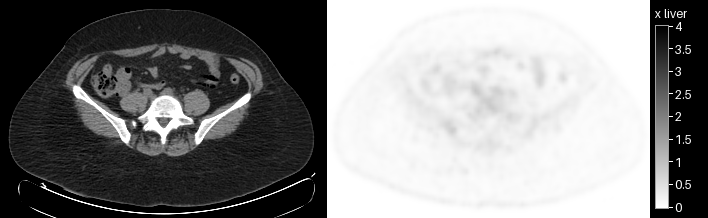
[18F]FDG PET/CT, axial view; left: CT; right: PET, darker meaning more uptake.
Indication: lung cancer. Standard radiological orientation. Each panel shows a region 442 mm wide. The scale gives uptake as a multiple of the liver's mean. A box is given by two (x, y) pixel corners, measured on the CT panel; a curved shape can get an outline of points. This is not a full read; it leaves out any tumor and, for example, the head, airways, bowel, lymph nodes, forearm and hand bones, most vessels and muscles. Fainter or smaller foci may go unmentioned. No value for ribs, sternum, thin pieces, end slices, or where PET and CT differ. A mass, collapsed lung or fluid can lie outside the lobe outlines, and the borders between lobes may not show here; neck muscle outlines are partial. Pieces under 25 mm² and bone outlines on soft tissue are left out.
Level of the iliac crests.
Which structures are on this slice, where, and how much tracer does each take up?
Structures:
- Left iliac artery: (166, 88)-(172, 91)
- Right iliac artery: (143, 88)-(151, 94)
- Left iliac vein: (161, 89)-(172, 96)
- Right iliac vein: (147, 93)-(153, 99)
- Left deep back muscles: (167, 134)-(192, 155); mean uptake 0.3 times the liver's
- Right deep back muscles: (132, 131)-(160, 154); mean uptake 0.3 times the liver's
- Left gluteus medius: (206, 106)-(247, 139); mean uptake 0.2 times the liver's
- Right gluteus medius: (74, 100)-(117, 136); mean uptake 0.3 times the liver's
- Left psoas: (183, 91)-(207, 114); mean uptake 0.2 times the liver's
- Right psoas: (120, 92)-(147, 112); mean uptake 0.3 times the liver's
- Right iliacus: (97, 102)-(114, 114)
- Left ilium: outline (247, 94) (250, 97) (244, 104) (215, 122) (199, 143) (196, 143) (196, 133) (203, 121) (229, 109)
- Right ilium: outline (74, 86) (78, 86) (107, 113) (123, 121) (129, 134) (127, 143) (122, 140) (116, 128) (100, 111) (75, 95); mean uptake 0.6 times the liver's
- Vertebra: (139, 97)-(193, 143); mean uptake 0.6 times the liver's